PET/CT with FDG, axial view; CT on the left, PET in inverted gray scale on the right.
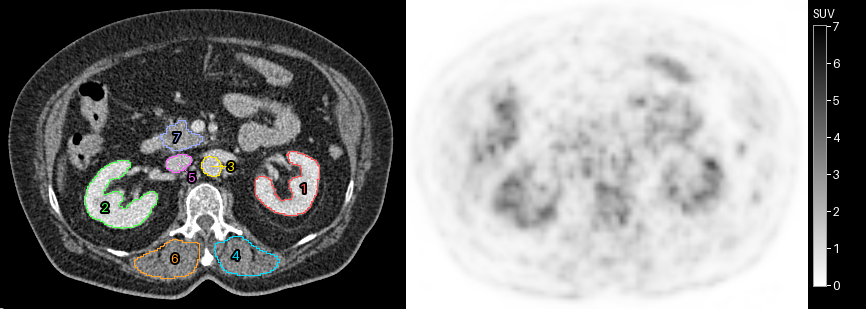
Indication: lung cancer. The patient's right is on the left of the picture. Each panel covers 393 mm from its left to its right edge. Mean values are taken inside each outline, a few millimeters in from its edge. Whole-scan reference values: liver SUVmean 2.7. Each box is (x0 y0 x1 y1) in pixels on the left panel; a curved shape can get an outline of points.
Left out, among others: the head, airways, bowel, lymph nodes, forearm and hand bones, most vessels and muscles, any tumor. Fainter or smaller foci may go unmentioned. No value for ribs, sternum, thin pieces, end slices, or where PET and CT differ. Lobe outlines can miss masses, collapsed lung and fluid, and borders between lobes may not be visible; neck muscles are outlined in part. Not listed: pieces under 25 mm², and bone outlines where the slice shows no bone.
Abdomen.
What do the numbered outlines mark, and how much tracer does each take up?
1: left kidney, SUVmean 2.6, similar to the liver
2: right kidney, SUVmean 2.7, similar to the liver
3: aorta, SUVmean 2.0, below the liver
4: left deep back muscles, SUVmean 0.9
5: inferior vena cava, SUVmean 2.2, below the liver
6: right deep back muscles, SUVmean 0.9
7: pancreas, SUVmean 1.7, below the liver
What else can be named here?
Liver: (58 163 63 187)
Vertebrae (parts of two levels): outline 201,184 217,188 221,218 241,233 230,230 222,240 212,227 215,218 201,214 195,218 200,229 195,230 191,237 187,238 181,232 170,235 184,226 188,193 and (202 251 212 264); SUVmean 2.5
Right ribs: (49 185 57 212) and (107 248 126 255)
Left ribs: (346 180 353 201) and (298 234 316 244)
Increased uptake in or close to the left kidney lies at (301 162 309 168); peak SUV 4.8 in this picture.